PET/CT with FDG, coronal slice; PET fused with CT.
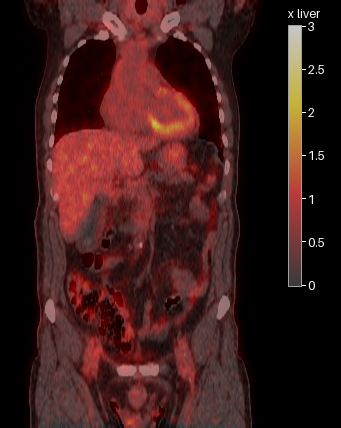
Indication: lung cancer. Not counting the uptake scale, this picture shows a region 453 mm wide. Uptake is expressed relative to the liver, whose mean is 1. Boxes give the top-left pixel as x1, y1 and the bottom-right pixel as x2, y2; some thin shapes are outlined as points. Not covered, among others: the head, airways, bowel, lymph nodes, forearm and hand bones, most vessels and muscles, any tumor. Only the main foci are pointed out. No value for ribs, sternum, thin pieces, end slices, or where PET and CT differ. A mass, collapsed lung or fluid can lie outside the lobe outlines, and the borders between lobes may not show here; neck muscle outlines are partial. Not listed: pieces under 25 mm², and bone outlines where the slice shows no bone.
The plane lies in the middle of the trunk.
[{"structure": "gallbladder", "location": "x1=81 y1=200 x2=106 y2=240", "uptake": "mean uptake 0.3 times the liver's"}, {"structure": "liver", "location": "x1=53 y1=128 x2=156 y2=243", "uptake": "here 1.0 times the whole liver's mean"}, {"structure": "left lower lobe", "location": "x1=199 y1=134 x2=219 y2=146 and x1=220 y1=153 x2=222 y2=158"}, {"structure": "right middle lobe", "location": "x1=56 y1=91 x2=103 y2=136", "uptake": "mean uptake 0.3 times the liver's"}, {"structure": "left upper lobe", "location": "x1=156 y1=37 x2=220 y2=140", "uptake": "mean uptake 0.3 times the liver's"}, {"structure": "right upper lobe", "location": "x1=59 y1=41 x2=115 y2=96", "uptake": "mean uptake 0.2 times the liver's"}, {"structure": "pancreas", "location": "x1=122 y1=178 x2=146 y2=202 and x1=154 y1=172 x2=168 y2=180", "uptake": "mean uptake 0.6 times the liver's"}, {"structure": "stomach", "location": "x1=157 y1=144 x2=186 y2=174", "uptake": "mean uptake 0.9 times the liver's"}, {"structure": "left thyroid lobe", "location": "x1=142 y1=0 x2=155 y2=24", "uptake": "mean uptake 0.7 times the liver's"}, {"structure": "right thyroid lobe", "location": "x1=126 y1=0 x2=141 y2=21", "uptake": "mean uptake 0.8 times the liver's"}, {"structure": "myocardium", "location": "outline 164,91 174,91 175,94 182,94 194,106 196,118 193,130 187,136 183,136 182,140 163,140 162,136 155,136 154,133 150,133 144,124 143,116 148,116 152,124 159,131 164,131 165,134 180,134 181,131 188,127 190,121 189,112 179,99 174,99 173,96 170,96 169,99 156,102 155,94 163,94", "uptake": "mean uptake 1.1 times the liver's"}, {"structure": "right atrium", "location": "x1=100 y1=87 x2=141 y2=130", "uptake": "mean uptake 0.8 times the liver's"}, {"structure": "left ventricle", "location": "x1=144 y1=97 x2=189 y2=133", "uptake": "mean uptake 1.0 times the liver's"}, {"structure": "right ventricle", "location": "x1=140 y1=119 x2=146 y2=130"}, {"structure": "aorta", "location": "x1=114 y1=47 x2=146 y2=105 and x1=133 y1=231 x2=143 y2=249", "uptake": "mean uptake 0.7 times the liver's"}, {"structure": "left external iliac or femoral artery", "location": "x1=178 y1=341 x2=193 y2=374"}, {"structure": "right external iliac or femoral artery", "location": "x1=84 y1=341 x2=93 y2=371"}, {"structure": "left external iliac or femoral vein", "location": "x1=174 y1=347 x2=185 y2=374", "uptake": "mean uptake 0.7 times the liver's"}, {"structure": "right external iliac or femoral vein", "location": "x1=92 y1=350 x2=99 y2=371"}, {"structure": "inferior vena cava", "location": "x1=117 y1=131 x2=127 y2=133"}, {"structure": "pulmonary artery", "location": "x1=139 y1=66 x2=157 y2=90", "uptake": "mean uptake 0.8 times the liver's"}, {"structure": "left iliopsoas", "location": "x1=192 y1=306 x2=216 y2=365", "uptake": "mean uptake 0.2 times the liver's"}, {"structure": "right iliopsoas", "location": "x1=59 y1=319 x2=81 y2=361", "uptake": "mean uptake 0.3 times the liver's"}, {"structure": "left ilium", "location": "x1=218 y1=297 x2=228 y2=318"}, {"structure": "left pubic bone near the pubic tubercle", "location": "x1=140 y1=366 x2=157 y2=374"}, {"structure": "right ilium", "location": "x1=45 y1=300 x2=54 y2=321"}, {"structure": "right pubic bone near the pubic tubercle", "location": "x1=118 y1=366 x2=135 y2=374"}, {"structure": "left clavicle", "location": "x1=161 y1=12 x2=179 y2=33", "uptake": "mean uptake 0.3 times the liver's"}, {"structure": "right clavicle", "location": "x1=103 y1=12 x2=125 y2=40", "uptake": "mean uptake 0.5 times the liver's"}, {"structure": "right ribs", "location": "x1=95 y1=31 x2=106 y2=40 and x1=78 y1=41 x2=84 y2=46 and x1=64 y1=56 x2=68 y2=65 and x1=57 y1=75 x2=61 y2=83 and x1=53 y1=94 x2=57 y2=102 and x1=52 y1=109 x2=55 y2=121 and x1=49 y1=134 x2=53 y2=146 and x1=47 y1=159 x2=50 y2=171 and x1=51 y1=191 x2=57 y2=199"}, {"structure": "left ribs", "location": "x1=174 y1=31 x2=184 y2=40 and x1=194 y1=44 x2=200 y2=52 and x1=205 y1=59 x2=210 y2=68 and x1=213 y1=75 x2=217 y2=83 and x1=216 y1=94 x2=220 y2=102 and x1=219 y1=109 x2=223 y2=121 and x1=222 y1=134 x2=227 y2=146 and x1=224 y1=159 x2=228 y2=174 and x1=221 y1=191 x2=225 y2=196"}]